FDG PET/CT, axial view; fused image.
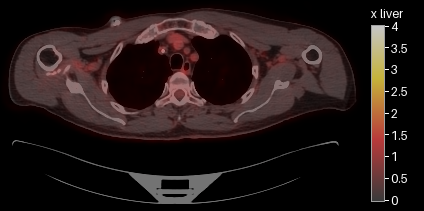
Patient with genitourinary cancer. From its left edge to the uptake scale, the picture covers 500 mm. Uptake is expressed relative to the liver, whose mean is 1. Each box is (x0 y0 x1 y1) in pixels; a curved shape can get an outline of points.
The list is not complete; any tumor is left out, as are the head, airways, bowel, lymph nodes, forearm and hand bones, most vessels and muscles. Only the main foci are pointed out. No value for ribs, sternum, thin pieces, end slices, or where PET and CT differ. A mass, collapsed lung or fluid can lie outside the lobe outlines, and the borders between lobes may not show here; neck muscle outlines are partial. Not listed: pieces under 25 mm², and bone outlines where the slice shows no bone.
Thoracic level.
Left upper lobe (192 39 249 103): mean uptake 0.2 times the liver's. The right upper lobe is at (108 43 170 108), mean uptake 0.2 times the liver's. The left deep back muscles are at (182 104 204 120), mean uptake 0.3 times the liver's. The right deep back muscles are at (155 104 176 121), mean uptake 0.3 times the liver's. Left humerus, (302 45 321 63), mean uptake 0.2 times the liver's. The right humerus is at (37 44 62 74), mean uptake 0.2 times the liver's. Left scapula at outline 277,80 282,82 286,81 288,84 284,88 276,89 266,103 253,111 244,112 236,121 234,120 242,112 254,109 262,104 271,94. Right scapula outline 67,77 80,85 85,96 95,108 110,117 121,119 124,123 103,115 94,109 84,96 73,93 67,86 and (63 65 69 74): mean uptake 0.3 times the liver's. The sternum is at (155 18 195 34). Vertebrae (parts of two levels), (171 73 187 78) and (157 84 202 106), mean uptake 0.5 times the liver's. Right ribs at (136 31 150 42) and (110 42 122 61) and (102 80 107 92) and (163 84 167 93) and (111 101 135 113). Left ribs: (202 22 217 38) and (230 32 244 45) and (252 65 257 77) and (191 83 197 95) and (242 88 254 102).